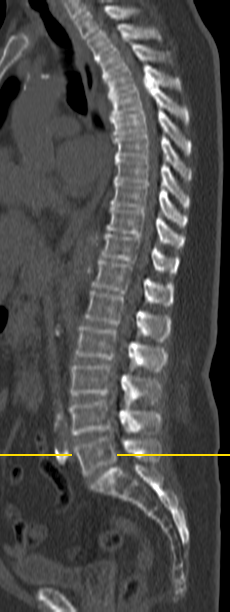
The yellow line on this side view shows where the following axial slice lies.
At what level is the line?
The line crosses the L5 vertebral body.
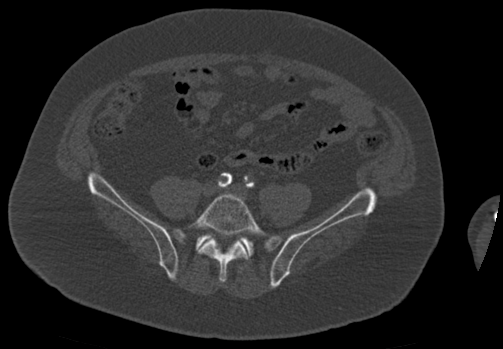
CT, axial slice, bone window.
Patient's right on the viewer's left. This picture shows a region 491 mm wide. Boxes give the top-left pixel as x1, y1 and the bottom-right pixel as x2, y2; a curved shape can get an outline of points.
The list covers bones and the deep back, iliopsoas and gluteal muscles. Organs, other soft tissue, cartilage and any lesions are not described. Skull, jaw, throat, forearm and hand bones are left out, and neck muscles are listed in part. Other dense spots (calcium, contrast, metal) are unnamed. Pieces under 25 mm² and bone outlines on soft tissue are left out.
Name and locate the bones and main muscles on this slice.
Labeled structures:
- L5 vertebra: x1=194 y1=195 x2=264 y2=234 and outline 211,239 222,255 237,241 247,255 247,258 232,258 225,264 225,280 219,277 220,261 199,252
- Left ilium: outline 364,187 374,190 373,209 310,238 294,256 288,274 272,287 271,265 286,239 293,233 320,224
- Right ilium: outline 90,171 101,175 136,211 167,231 178,258 174,280 159,264 157,245 145,227 122,209 92,193 88,186
- Sacrum: x1=265 y1=236 x2=281 y2=250 and x1=173 y1=229 x2=185 y2=243
- Left deep back muscles: x1=231 y1=261 x2=265 y2=297
- Right deep back muscles: x1=182 y1=252 x2=218 y2=292
- Left gluteus medius: x1=294 y1=218 x2=365 y2=271
- Right gluteus medius: outline 92,199 101,199 141,225 153,242 156,255 145,257 115,234 98,217
- Left psoas: x1=259 y1=184 x2=308 y2=223
- Left iliacus: x1=292 y1=218 x2=318 y2=230
- Right psoas: x1=152 y1=178 x2=199 y2=217
- Right iliacus: x1=132 y1=202 x2=156 y2=218